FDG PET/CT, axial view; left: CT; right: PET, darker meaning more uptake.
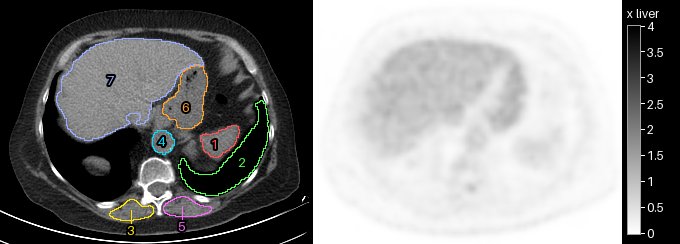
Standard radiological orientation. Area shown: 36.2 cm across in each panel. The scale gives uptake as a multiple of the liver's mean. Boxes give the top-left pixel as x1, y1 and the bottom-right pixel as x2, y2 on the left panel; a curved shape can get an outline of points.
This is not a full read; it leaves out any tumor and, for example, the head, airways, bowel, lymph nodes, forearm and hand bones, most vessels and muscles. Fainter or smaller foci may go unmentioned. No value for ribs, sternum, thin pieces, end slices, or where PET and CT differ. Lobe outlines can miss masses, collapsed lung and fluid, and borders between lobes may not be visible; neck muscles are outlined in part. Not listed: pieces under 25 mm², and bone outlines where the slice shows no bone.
Lower chest and upper abdomen.
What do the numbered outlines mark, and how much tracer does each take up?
1: spleen, mean uptake 0.4 times the liver's
2: left lower lobe, mean uptake 0.2 times the liver's
3: right deep back muscles, mean uptake 0.3 times the liver's
4: aorta, mean uptake 0.7 times the liver's
5: left deep back muscles, mean uptake 0.2 times the liver's
6: stomach, mean uptake 0.8 times the liver's
7: liver, here 0.9 times the whole liver's mean
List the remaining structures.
Right lower lobe: outline 56,76 52,92 55,107 53,124 68,141 87,149 80,157 81,168 86,174 110,174 111,161 96,147 121,130 130,129 135,133 136,140 130,144 125,155 129,165 130,184 119,195 96,200 73,186 54,165 45,142 43,117; mean uptake 0.2 times the liver's
Inferior vena cava: x1=127 y1=114 x2=139 y2=123
Vertebrae (parts of two levels): x1=139 y1=158 x2=172 y2=204 and x1=166 y1=190 x2=171 y2=195 and x1=145 y1=194 x2=170 y2=214
Right ribs: x1=43 y1=89 x2=48 y2=102 and x1=39 y1=122 x2=42 y2=134 and x1=50 y1=164 x2=63 y2=180 and x1=96 y1=202 x2=114 y2=207
Left ribs: x1=262 y1=91 x2=267 y2=103 and x1=269 y1=125 x2=273 y2=139 and x1=245 y1=169 x2=257 y2=184 and x1=194 y1=196 x2=210 y2=201